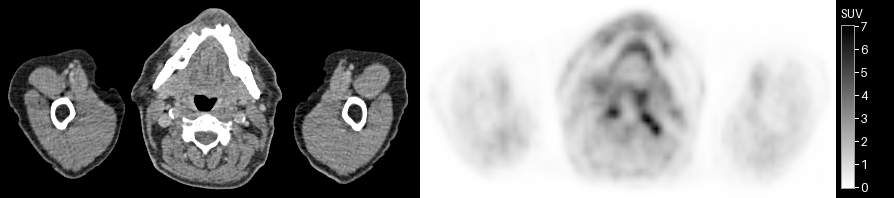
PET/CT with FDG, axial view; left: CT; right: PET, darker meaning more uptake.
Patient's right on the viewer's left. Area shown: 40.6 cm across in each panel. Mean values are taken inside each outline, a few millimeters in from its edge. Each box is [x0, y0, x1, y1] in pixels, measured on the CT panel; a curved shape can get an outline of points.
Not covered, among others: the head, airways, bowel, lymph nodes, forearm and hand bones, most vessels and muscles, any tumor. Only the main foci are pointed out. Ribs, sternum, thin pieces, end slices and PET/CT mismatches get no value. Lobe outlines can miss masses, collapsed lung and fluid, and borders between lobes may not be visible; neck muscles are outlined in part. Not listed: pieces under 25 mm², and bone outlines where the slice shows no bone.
Level of the upper cervical spine.
Left humerus [343, 97, 366, 131]: SUVmean 0.7. Right humerus [51, 98, 74, 129]: SUVmean 0.8. Cervical vertebra: [182, 115, 231, 152].
Increased uptake at the level of the upper neck, near the midline, next to the spine covers [172, 78, 242, 138] (peak above SUV 7, the top of the scale). Focal uptake at the level of the upper neck, over 4 cm in front of the spine, at [199, 38, 237, 77]: peak SUV 5.0 in this picture. A focus of increased uptake lies at the level of the upper neck, over 4 cm in front of the spine, at [184, 34, 192, 43]; peak SUV 3.4 in this picture. There is a focus of increased uptake at the level of the upper neck, far left of the midline (peak SUV 3.4 in this picture), at [251, 110, 258, 116]. There is a focus of increased uptake at the level of the upper neck, over 4 cm in front of the spine (peak SUV 3.3 in this picture), at [216, 21, 226, 30]. Focal uptake at the level of the upper neck, left of the midline, in front of the spine, at [238, 83, 249, 98]: peak SUV 3.3 in this picture.